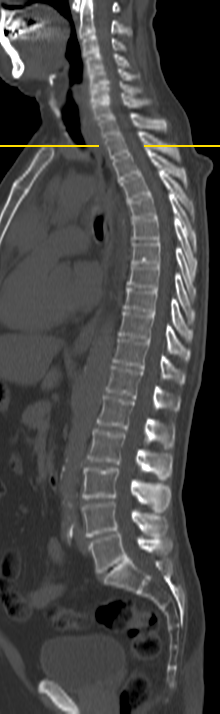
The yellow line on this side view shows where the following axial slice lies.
The line crosses the T2 vertebral body.
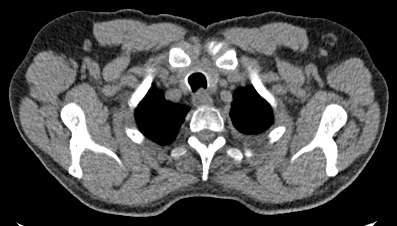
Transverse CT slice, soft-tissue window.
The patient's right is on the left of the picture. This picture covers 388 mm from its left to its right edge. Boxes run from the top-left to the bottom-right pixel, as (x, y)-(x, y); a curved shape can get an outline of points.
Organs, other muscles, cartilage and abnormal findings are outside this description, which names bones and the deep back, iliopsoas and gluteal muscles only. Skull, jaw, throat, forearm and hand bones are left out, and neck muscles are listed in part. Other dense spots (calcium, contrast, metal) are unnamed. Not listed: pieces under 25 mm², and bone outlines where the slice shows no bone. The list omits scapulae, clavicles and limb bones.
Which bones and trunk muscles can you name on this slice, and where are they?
The T2 vertebra is at (191, 106)-(222, 130) and outline (189, 140) (199, 142) (206, 148) (214, 142) (223, 140) (223, 144) (211, 156) (205, 179) (203, 178) (203, 160) (194, 146) (189, 144). The part of T3 is at (228, 148)-(242, 159) and (172, 148)-(185, 156) and (215, 137)-(223, 141) and (189, 137)-(197, 141). Left 1st rib at (252, 73)-(275, 105). Left 2nd rib at (271, 128)-(284, 141). The left 3rd rib is at (244, 150)-(252, 156). Right 1st rib: (129, 76)-(151, 107). Right 2nd rib at (126, 130)-(142, 142). Sternum: (206, 41)-(227, 55). Left deep back muscles at (215, 154)-(239, 178). Right deep back muscles at (169, 154)-(201, 178).